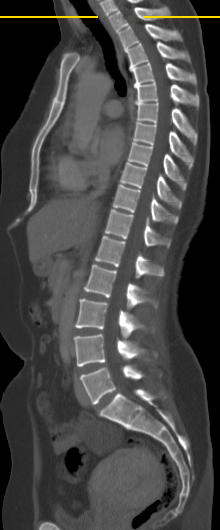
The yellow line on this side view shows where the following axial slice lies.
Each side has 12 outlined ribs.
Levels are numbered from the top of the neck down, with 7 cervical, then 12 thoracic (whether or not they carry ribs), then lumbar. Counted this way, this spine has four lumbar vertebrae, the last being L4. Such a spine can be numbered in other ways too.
The slice is at T1.
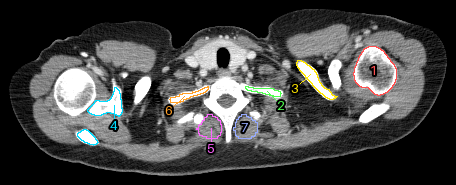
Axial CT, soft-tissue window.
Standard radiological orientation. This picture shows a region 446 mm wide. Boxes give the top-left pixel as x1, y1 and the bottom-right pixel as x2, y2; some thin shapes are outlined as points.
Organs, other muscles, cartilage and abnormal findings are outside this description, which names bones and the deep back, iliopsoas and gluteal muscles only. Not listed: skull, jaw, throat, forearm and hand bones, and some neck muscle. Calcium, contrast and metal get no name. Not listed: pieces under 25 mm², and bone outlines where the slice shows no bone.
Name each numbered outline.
1: left humerus
2: left 1st rib
3: left clavicle
4: right scapula
5: right deep back muscles
6: right 1st rib
7: left deep back muscles
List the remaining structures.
T1 vertebra: outline 219,80 234,80 241,95 249,99 232,120 229,141 221,117 204,104 213,83
Part of T2: x1=195 y1=114 x2=201 y2=121 and x1=252 y1=111 x2=258 y2=116
Right 2nd rib: x1=182 y1=111 x2=195 y2=120
Right clavicle: x1=135 y1=75 x2=151 y2=101
Right humerus: x1=54 y1=69 x2=95 y2=115
Left scapula: x1=328 y1=61 x2=354 y2=95 and x1=359 y1=104 x2=387 y2=123